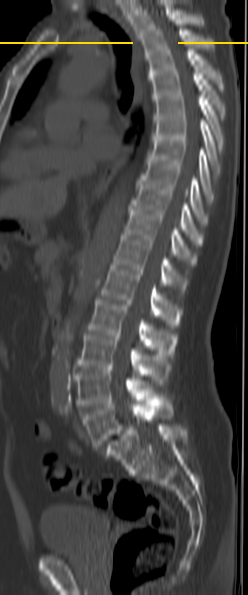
Sagittal CT along the spine; the yellow line, broken over the vertebra, marks the level of the next picture.
Level: T3.
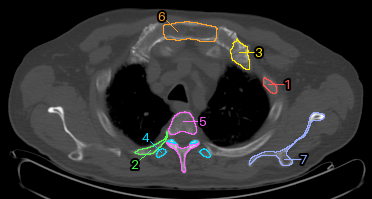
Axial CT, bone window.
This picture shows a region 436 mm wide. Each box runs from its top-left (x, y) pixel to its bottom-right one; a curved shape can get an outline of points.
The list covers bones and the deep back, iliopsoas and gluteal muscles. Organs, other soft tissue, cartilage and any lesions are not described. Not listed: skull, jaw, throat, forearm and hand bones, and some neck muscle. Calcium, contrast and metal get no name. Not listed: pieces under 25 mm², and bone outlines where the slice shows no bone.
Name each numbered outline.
1: left 2nd rib
2: right 4th rib
3: left 1st rib
4: T4 vertebra
5: T3 vertebra
6: sternum
7: left scapula
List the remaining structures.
Left 3rd rib: (269, 103) to (280, 120)
Left 4th rib: outline (266, 134) (269, 134) (269, 137) (261, 145) (240, 156) (213, 154) (204, 144) (207, 142) (225, 149) (241, 148)
Right 1st rib: (131, 44) to (148, 62)
Right 2nd rib: (97, 71) to (109, 91)
Right 3rd rib: (98, 112) to (114, 136)
Left clavicle: (205, 44) to (221, 56)
Right clavicle: (159, 43) to (172, 55)
Right scapula: outline (51, 106) (63, 108) (67, 128) (74, 135) (87, 143) (100, 142) (106, 146) (117, 147) (119, 154) (91, 145) (82, 149) (80, 159) (70, 158) (68, 155) (75, 147) (74, 141) (65, 131) (61, 118) (48, 111)
Left deep back muscles: (187, 151) to (212, 169)
Right deep back muscles: (154, 151) to (178, 168)